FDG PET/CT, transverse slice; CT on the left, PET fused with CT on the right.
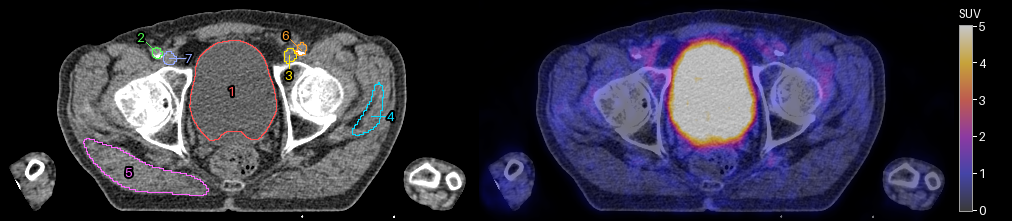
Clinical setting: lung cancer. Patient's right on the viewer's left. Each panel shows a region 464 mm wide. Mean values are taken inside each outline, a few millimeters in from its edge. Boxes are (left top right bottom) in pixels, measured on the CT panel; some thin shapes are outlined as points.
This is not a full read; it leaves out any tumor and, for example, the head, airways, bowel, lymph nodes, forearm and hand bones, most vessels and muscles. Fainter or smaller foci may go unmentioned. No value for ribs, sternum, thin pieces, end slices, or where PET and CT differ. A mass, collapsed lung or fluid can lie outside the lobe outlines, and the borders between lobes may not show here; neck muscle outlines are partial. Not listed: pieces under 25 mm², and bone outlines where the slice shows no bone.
Pelvic level.
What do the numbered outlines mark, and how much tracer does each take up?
1: urinary bladder, peak above SUV 5, the top of the scale
2: right external iliac or femoral artery
3: left external iliac or femoral vein
4: left gluteus medius, SUVmean 0.7
5: right gluteus maximus, SUVmean 0.5
6: left external iliac or femoral artery
7: right external iliac or femoral vein
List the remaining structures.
Left gluteus maximus: (260 124 385 197); SUVmean 0.5
Right gluteus medius: (75 79 97 132)
Left gluteus minimus: outline 361,67 365,68 368,95 359,114 344,123 344,115 358,92; SUVmean 0.7
Right gluteus minimus: (90 107 114 126)
Left iliopsoas: (306 39 342 64); SUVmean 0.9
Right iliopsoas: (120 47 151 69); SUVmean 0.7
Left hip bone around the acetabulum: (274 62 334 152); SUVmean 0.5
Right hip bone around the acetabulum: (137 67 193 155); SUVmean 0.6
Left femur: (299 72 344 115); SUVmean 0.4
Right femur: (113 77 169 126); SUVmean 0.3